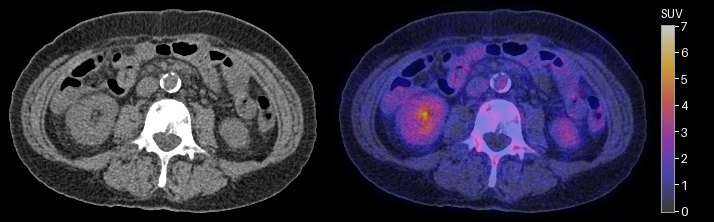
PET/CT with FDG, axial slice; CT on the left, PET fused with CT on the right.
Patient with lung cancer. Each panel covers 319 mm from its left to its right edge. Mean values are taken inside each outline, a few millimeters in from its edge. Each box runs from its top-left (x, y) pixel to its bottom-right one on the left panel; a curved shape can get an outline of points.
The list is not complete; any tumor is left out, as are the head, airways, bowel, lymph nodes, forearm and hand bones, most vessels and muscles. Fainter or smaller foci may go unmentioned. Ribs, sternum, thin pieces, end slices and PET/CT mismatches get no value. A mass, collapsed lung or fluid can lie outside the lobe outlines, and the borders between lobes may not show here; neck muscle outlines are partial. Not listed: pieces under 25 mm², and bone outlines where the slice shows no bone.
The slice passes through the abdomen.
Structures:
- Left kidney: (221, 119) to (248, 146); SUVmean 2.5
- Right kidney: (65, 94) to (117, 144); SUVmean 2.9
- Aorta: (161, 73) to (180, 92); SUVmean 2.0
- Inferior vena cava: (136, 78) to (158, 95); SUVmean 1.7
- Left deep back muscles: (170, 159) to (223, 198); SUVmean 0.9
- Right deep back muscles: (106, 151) to (158, 194); SUVmean 0.9
- Left psoas: (195, 105) to (214, 146); SUVmean 1.1
- Right psoas: (113, 104) to (141, 137); SUVmean 1.0
- Vertebra: outline (162, 99) (180, 102) (188, 110) (192, 141) (203, 152) (193, 152) (192, 158) (188, 152) (173, 154) (166, 164) (165, 183) (159, 186) (161, 158) (154, 150) (147, 150) (135, 141) (146, 126) (150, 107); SUVmean 1.9
Increased uptake in or close to the right kidney lies at (89, 108) to (99, 121); peak SUV 5.9 in this picture.